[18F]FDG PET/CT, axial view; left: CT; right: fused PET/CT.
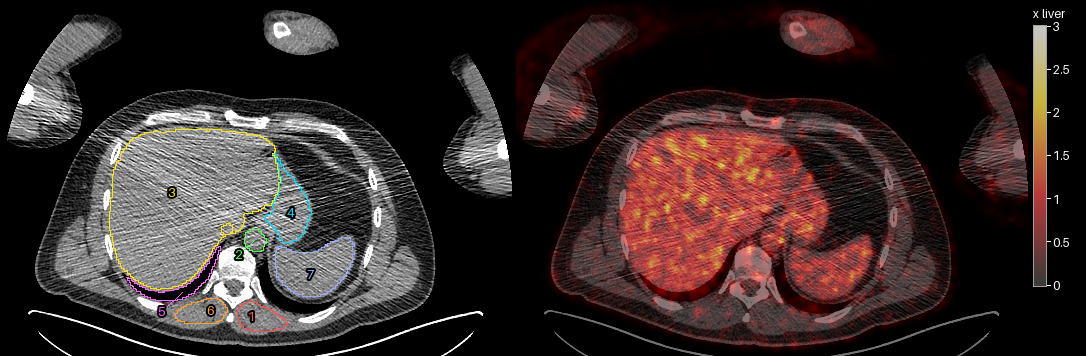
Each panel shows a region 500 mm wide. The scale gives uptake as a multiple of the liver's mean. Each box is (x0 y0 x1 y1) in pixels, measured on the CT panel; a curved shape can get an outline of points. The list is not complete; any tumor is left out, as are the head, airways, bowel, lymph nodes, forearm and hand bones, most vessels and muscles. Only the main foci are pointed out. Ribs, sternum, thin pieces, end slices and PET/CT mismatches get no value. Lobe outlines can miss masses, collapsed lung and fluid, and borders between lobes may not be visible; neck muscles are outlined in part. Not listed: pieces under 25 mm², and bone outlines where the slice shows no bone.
Lower chest and upper abdomen.
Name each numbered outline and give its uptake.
1: left deep back muscles, mean uptake 0.1 times the liver's
2: aorta, mean uptake 0.9 times the liver's
3: liver, here 1.1 times the whole liver's mean
4: stomach, mean uptake 1.0 times the liver's
5: right lower lobe
6: right deep back muscles, mean uptake 0.2 times the liver's
7: spleen, mean uptake 0.8 times the liver's
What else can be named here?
Left lower lobe: outline 265,261 268,261 272,283 282,294 305,303 334,300 331,305 315,312 293,312 276,305 264,293 259,279 259,267
Inferior vena cava: (222 224 231 233)
Left humerus: (497 140 508 158)
Right humerus: (19 84 33 104)
Sternum: (230 114 261 128)
Vertebrae (parts of three levels): (220 247 254 294) and (215 282 227 291) and (214 289 251 308) and (228 313 233 320)
Right ribs: (147 113 173 123) and (111 142 120 163) and (104 190 110 209) and (104 235 111 258) and (203 272 217 292) and (137 296 165 309)
Left ribs: (337 129 345 140) and (369 169 376 188) and (374 207 380 226) and (365 245 371 266) and (251 277 266 302) and (300 307 334 321)